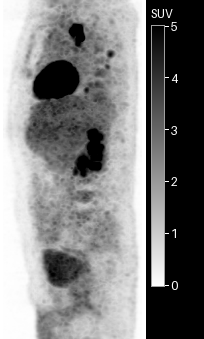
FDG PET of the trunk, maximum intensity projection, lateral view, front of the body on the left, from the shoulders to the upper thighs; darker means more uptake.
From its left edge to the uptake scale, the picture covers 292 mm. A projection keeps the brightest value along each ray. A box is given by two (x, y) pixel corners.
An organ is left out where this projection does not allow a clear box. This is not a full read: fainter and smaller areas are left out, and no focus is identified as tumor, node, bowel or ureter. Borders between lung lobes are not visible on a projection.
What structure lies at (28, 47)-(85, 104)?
Heart, peak above SUV 5, the top of the scale.
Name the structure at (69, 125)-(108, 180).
Kidney region, peak above SUV 5, the top of the scale.
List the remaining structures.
Urinary bladder: (42, 251)-(89, 290); peak above SUV 5, the top of the scale
Liver: (22, 92)-(110, 177); projected value about SUV 3.2
Focal uptake at the level of the chest, at (46, 64)-(65, 83): peak above SUV 5, the top of the scale. Focal uptake at the level of the chest, at (68, 22)-(85, 48): peak above SUV 5, the top of the scale. A focus of increased uptake lies at the level of the chest, at (106, 50)-(113, 57); peak SUV 4.9 in this picture.